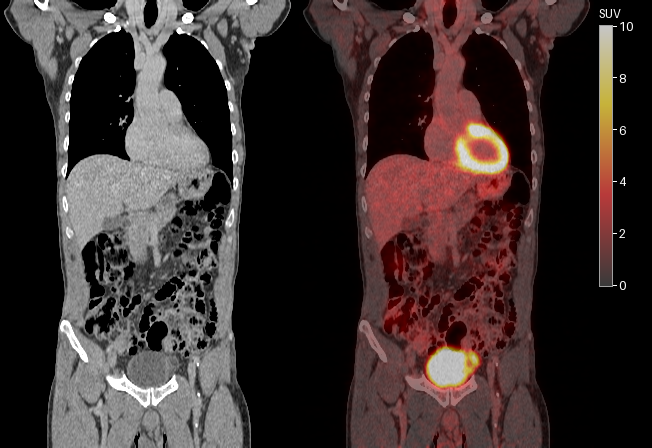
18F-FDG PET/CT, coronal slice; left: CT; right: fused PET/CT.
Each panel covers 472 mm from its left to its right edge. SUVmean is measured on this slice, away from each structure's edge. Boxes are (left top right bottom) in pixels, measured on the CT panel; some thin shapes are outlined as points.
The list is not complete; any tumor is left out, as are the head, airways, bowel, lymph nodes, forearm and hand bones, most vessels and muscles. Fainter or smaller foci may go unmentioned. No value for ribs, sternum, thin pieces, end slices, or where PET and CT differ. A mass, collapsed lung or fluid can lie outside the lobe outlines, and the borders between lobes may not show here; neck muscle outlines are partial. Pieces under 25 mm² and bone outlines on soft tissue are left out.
The plane lies in the middle of the trunk.
The urinary bladder is at (127 354 168 385), peak above SUV 10, the top of the scale. The gallbladder is at (101 217 119 230), SUVmean 1.7. Liver, (67 156 184 248), SUVmean 2.3. Left lower lobe, (206 131 232 179), SUVmean 0.3. The right lower lobe is at (67 126 128 175), SUVmean 0.4. Right middle lobe (74 112 132 141): SUVmean 0.5. Left upper lobe, (164 34 229 140), SUVmean 0.3. The right upper lobe is at (70 30 134 125), SUVmean 0.3. The pancreas is at (126 204 176 250), SUVmean 1.8. Stomach (178 169 213 198) and (162 193 176 205): SUVmean 3.1. The left thyroid lobe is at (151 0 166 33), SUVmean 1.8. The right thyroid lobe is at (134 0 143 27), SUVmean 1.9. Myocardium outline 173,124 188,127 205,141 210,152 210,158 205,166 195,170 188,170 187,168 169,166 161,160 157,153 156,141 160,142 171,156 184,165 199,165 205,158 205,150 202,144 195,140 193,136 189,134 172,134 169,127: above SUV 10, the top of the scale. Right atrium (124 120 153 160): SUVmean 1.8. Left ventricle, (156 127 204 164), SUVmean 4.0. The right ventricle is at (142 144 168 166), SUVmean 3.4. Aorta (136 56 165 134): SUVmean 1.7. Left external iliac or femoral artery at (192 356 199 365). Right iliac artery at (106 345 113 351). Left external iliac or femoral vein at (187 362 194 393). Right external iliac vein (108 351 116 366): SUVmean 1.3. Portal and splenic vein at (149 219 153 224) and (124 199 128 203). Pulmonary artery (159 88 180 121): SUVmean 1.8. Right gluteus minimus at (65 339 72 359). The left iliopsoas is at (199 343 226 395), SUVmean 0.6. Right iliopsoas (78 334 106 402): SUVmean 0.8. The left pubic bone is at (151 375 177 406), SUVmean 1.8. Right pubic bone, outline 108,375 112,379 120,379 124,375 129,382 132,382 138,388 148,390 148,404 143,406 124,389 112,387 106,378, SUVmean 1.4. Right ilium outline 62,321 69,322 73,335 85,352 86,361 80,357 79,352 73,348 67,334 62,331 60,327: SUVmean 1.1. Left clavicle at (182 13 191 23). The right clavicle is at (104 13 114 21). Left humerus: (246 0 256 5). Right humerus, (34 0 47 10), SUVmean 0.6. The right ribs are at (107 26 119 33) and (90 39 97 46) and (75 58 81 65) and (68 75 73 83) and (65 92 69 100) and (65 112 69 121) and (64 137 67 149) and (62 163 67 177) and (63 197 67 211) and (65 227 69 237). Left ribs at (176 26 190 35) and (201 41 207 48) and (216 60 221 68) and (225 81 229 89) and (228 101 232 110) and (230 124 235 134) and (232 150 237 162) and (233 178 237 188) and (225 208 233 226).
On PET there is increased uptake at (126 345 180 387), in or next to the urinary bladder (peak above SUV 10, the top of the scale).